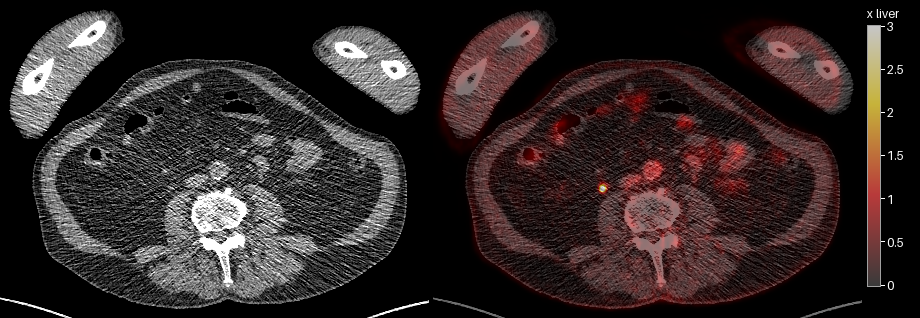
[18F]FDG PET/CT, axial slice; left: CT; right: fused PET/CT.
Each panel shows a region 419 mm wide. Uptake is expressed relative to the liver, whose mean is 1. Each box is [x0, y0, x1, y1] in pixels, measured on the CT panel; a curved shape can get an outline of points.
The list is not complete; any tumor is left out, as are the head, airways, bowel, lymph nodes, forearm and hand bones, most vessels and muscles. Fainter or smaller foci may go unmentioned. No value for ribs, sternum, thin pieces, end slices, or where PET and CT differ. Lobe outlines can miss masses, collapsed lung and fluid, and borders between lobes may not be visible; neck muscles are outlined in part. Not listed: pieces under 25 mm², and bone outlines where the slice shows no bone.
The slice passes through the abdomen.
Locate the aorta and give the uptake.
At [207, 162, 226, 180]; mean uptake 0.9 times the liver's.
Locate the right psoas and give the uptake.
At [165, 194, 188, 237]; mean uptake 0.2 times the liver's.
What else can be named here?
Left deep back muscles: [234, 243, 296, 293]; mean uptake 0.3 times the liver's
Vertebrae (parts of two levels): [191, 193, 245, 231] and [239, 237, 244, 246] and outline 203,238 213,240 221,246 229,238 238,240 237,247 228,252 228,283 225,282 217,253 205,247 201,241; mean uptake 0.3 times the liver's
Right deep back muscles: [152, 252, 221, 296]; mean uptake 0.3 times the liver's
Inferior vena cava: [185, 174, 204, 187]
Left psoas: [249, 186, 282, 231]; mean uptake 0.2 times the liver's
There is increased uptake outside the named organs at [167, 185, 172, 191] (peak above 3 times the liver's mean, the top of the scale).